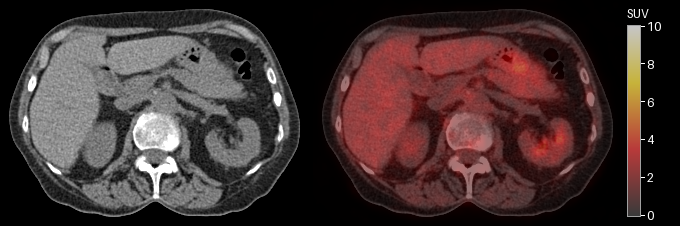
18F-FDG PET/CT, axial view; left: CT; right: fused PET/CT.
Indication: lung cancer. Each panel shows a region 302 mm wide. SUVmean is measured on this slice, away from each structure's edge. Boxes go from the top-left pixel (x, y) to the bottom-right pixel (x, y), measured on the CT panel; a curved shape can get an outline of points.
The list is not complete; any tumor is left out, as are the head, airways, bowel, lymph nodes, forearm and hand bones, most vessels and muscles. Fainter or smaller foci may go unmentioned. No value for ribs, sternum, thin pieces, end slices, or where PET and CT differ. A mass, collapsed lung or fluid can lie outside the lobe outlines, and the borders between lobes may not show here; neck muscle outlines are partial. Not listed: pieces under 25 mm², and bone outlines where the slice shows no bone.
Abdominal level.
The left kidney is at (205, 118) to (259, 166), mean SUV 2.4. Right kidney: (83, 122) to (116, 166). The liver is at (29, 35) to (195, 168), mean SUV 2.4. Pancreas, outline (170, 69) (187, 70) (223, 96) (233, 95) (239, 89) (242, 95) (208, 97) (199, 94) (173, 75) (160, 74) and (123, 75) to (156, 92), mean SUV 2.2. Stomach with its contents, (176, 44) to (239, 95), mean SUV 3.1. The aorta is at (153, 92) to (176, 112), mean SUV 1.9. IVC (114, 96) to (135, 109): mean SUV 1.4. Left paraspinal muscles (162, 173) to (218, 205): mean SUV 1.0. Right paraspinal muscles, (86, 173) to (149, 205), mean SUV 1.0. The left psoas muscle is at (183, 139) to (187, 154). Right psoas muscle: (123, 136) to (130, 152). The vertebrae (parts of two levels) are at (132, 114) to (177, 150) and (166, 157) to (177, 171) and (135, 158) to (143, 165) and outline (141, 163) (148, 164) (152, 169) (163, 164) (170, 166) (170, 173) (159, 175) (157, 197) (154, 197) (154, 183) (151, 175) (147, 171) (138, 169), mean SUV 1.8. Right ribs: (28, 75) to (35, 89) and (23, 116) to (27, 131) and (46, 162) to (59, 172). Left ribs: (267, 69) to (275, 81) and (274, 93) to (279, 104) and (277, 125) to (282, 140) and (248, 162) to (261, 174).